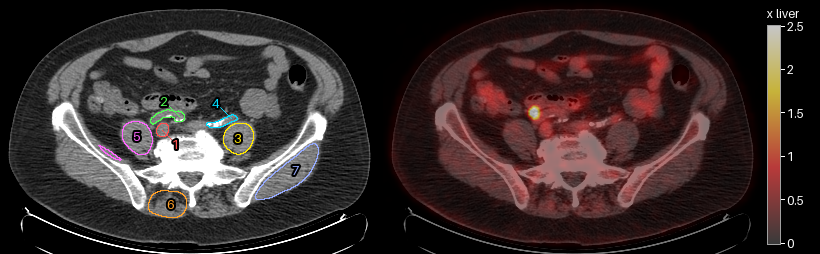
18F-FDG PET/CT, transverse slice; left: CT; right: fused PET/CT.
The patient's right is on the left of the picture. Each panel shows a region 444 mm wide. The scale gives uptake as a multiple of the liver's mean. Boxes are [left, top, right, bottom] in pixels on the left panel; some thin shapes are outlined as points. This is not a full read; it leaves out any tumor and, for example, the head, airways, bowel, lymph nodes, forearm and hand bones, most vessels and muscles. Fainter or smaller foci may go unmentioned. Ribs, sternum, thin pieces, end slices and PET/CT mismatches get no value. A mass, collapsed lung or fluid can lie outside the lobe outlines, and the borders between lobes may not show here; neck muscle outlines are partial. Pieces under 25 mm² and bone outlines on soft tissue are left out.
Pelvis.
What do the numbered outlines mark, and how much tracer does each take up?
1: right common iliac vein
2: right iliac artery
3: left psoas, mean uptake 0.2 times the liver's
4: left iliac artery
5: right psoas and iliacus, mean uptake 0.3 times the liver's
6: right deep back muscles, mean uptake 0.3 times the liver's
7: left gluteus medius, mean uptake 0.2 times the liver's
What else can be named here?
Left iliac vein: [186, 121, 205, 131]
Left deep back muscles: [198, 191, 233, 217]; mean uptake 0.3 times the liver's
Right gluteus medius: [56, 135, 126, 199]; mean uptake 0.3 times the liver's
Left ilium: outline 311,116 324,128 322,137 308,143 270,172 259,183 249,202 243,207 238,205 235,195 252,169 282,155 297,140 and [322, 118, 325, 124]; mean uptake 0.4 times the liver's
Right ilium: outline 63,103 72,107 82,131 97,150 130,169 144,192 142,207 138,209 133,205 125,185 114,172 69,137 61,127 54,127 53,111; mean uptake 0.4 times the liver's
Sacrum: [136, 156, 244, 199]; mean uptake 0.4 times the liver's
Vertebra: [166, 136, 215, 156]; mean uptake 0.5 times the liver's
There is also increased uptake at [146, 107, 154, 117] (peak above 2.5 times the liver's mean, the top of the scale), outside the named organs.